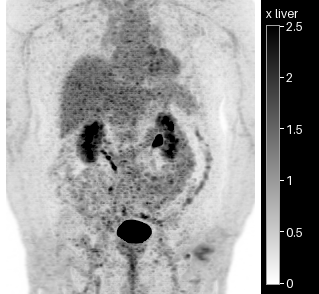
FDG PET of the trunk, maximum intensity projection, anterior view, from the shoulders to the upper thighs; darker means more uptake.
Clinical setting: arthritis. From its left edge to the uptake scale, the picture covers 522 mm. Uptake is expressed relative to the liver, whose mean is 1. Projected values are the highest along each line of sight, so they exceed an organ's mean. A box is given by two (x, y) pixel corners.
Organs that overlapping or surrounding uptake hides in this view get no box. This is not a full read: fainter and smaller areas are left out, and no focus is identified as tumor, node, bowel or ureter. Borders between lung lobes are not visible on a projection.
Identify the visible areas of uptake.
Heart, (108, 37)-(181, 88), peak uptake 2.2 times the liver's mean. The liver is at (56, 52)-(158, 142), projected value about 1.4 x the liver's mean. Spleen (151, 71)-(198, 114): projected value about 1.0 x the liver's mean. Left kidney, (151, 106)-(187, 163), peak over 2.5 x liver, where the scale ends. The right kidney is at (72, 115)-(107, 166), peak over 2.5 x liver, where the scale ends. Urinary bladder, (112, 213)-(151, 248), peak over 2.5 x liver, where the scale ends.